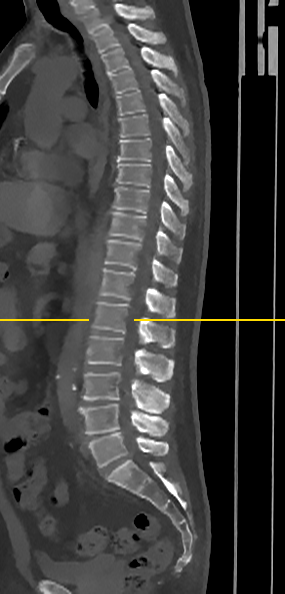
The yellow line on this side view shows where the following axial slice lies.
The line runs through the body of L1.
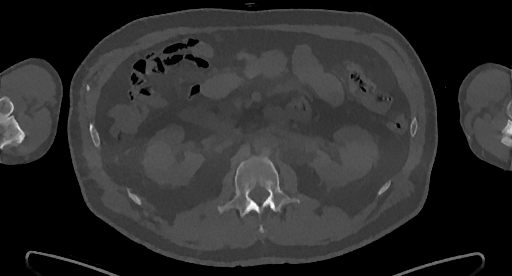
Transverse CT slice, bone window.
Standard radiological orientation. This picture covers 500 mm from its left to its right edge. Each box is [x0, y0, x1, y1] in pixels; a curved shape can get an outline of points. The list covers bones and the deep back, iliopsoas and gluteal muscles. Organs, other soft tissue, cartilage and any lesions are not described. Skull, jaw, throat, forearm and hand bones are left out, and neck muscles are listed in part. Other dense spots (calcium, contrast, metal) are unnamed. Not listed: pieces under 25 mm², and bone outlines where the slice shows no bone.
The part of T12 is at [258, 225, 263, 235]. L1 at [218, 157, 299, 216]. Left rib 10: [411, 117, 416, 136]. Left rib 11: [377, 180, 390, 195]. Right rib 10: [89, 125, 99, 147]. Right rib 11: [127, 190, 140, 204]. Left paraspinal muscles at [269, 205, 350, 242]. Right paraspinal muscles at [174, 213, 254, 246]. Left psoas muscle: [280, 163, 294, 189]. Right psoas muscle: [224, 174, 230, 193].